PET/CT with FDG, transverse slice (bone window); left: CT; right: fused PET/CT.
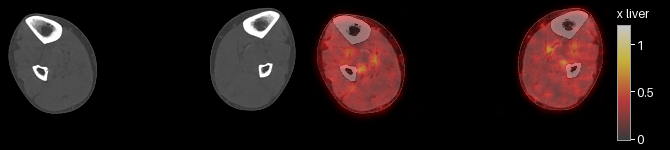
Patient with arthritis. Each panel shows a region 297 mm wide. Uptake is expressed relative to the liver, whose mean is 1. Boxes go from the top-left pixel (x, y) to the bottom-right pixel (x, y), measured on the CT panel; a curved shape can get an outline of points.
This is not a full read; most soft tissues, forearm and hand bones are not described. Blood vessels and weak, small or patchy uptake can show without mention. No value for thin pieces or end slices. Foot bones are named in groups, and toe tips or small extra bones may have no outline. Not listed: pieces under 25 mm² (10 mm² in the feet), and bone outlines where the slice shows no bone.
Lower legs.
The left fibula is at (259, 62) to (272, 78). Right fibula at (32, 64) to (48, 81). Left tibia, (242, 8) to (280, 38), mean uptake 0.1 times the liver's. Right tibia, (26, 14) to (62, 44), mean uptake 0.1 times the liver's.